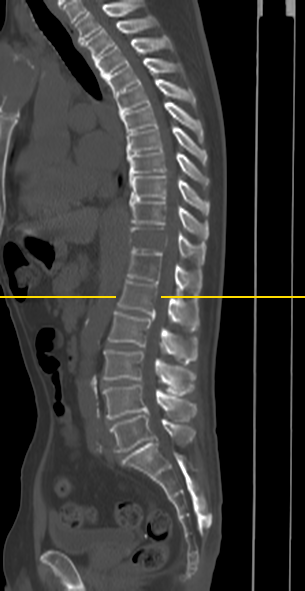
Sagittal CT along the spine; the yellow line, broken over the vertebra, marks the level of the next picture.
The slice is at L1.
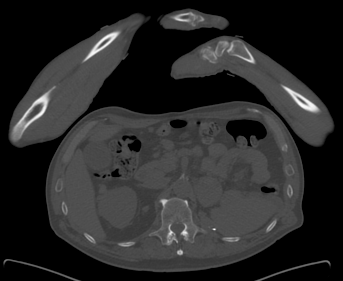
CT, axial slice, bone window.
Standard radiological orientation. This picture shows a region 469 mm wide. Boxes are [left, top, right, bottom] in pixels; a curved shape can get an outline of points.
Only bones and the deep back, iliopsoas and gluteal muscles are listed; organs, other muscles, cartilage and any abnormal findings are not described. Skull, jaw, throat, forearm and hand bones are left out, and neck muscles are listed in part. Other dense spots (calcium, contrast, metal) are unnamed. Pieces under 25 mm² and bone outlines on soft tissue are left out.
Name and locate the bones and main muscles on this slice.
Part of T12: [170, 236, 174, 243] and [184, 234, 186, 240]. The L1 vertebra is at [149, 197, 206, 244] and [177, 250, 182, 252]. Left 9th rib at [286, 164, 294, 174]. Left 10th rib: [287, 185, 291, 196]. Left 11th rib at [266, 219, 276, 231]. The left 12th rib is at [222, 237, 239, 241]. Right 9th rib: [56, 178, 61, 191]. The right 10th rib is at [62, 202, 67, 214]. The right 11th rib is at [84, 233, 94, 242]. Right 12th rib at [118, 242, 134, 245]. Left deep back muscles: [184, 236, 227, 256]. Right deep back muscles at [121, 240, 174, 258].